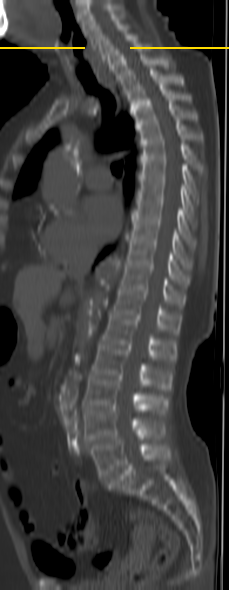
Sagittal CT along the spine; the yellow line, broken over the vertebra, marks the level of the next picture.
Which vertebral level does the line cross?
The slice is at C5.
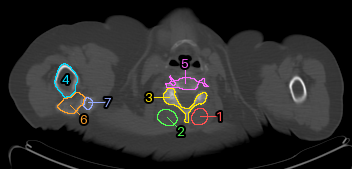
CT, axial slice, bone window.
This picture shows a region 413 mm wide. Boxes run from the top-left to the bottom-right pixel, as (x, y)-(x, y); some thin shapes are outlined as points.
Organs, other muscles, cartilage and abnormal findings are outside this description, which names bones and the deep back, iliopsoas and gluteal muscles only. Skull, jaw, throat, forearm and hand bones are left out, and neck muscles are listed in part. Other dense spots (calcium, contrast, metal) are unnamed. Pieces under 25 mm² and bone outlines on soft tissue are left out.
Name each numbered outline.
1: left deep back muscles (part)
2: right deep back muscles (part)
3: C6 vertebra
4: right humerus
5: C5 vertebra
6: right scapula
7: right clavicle
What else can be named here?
Left humerus: (289, 74)-(305, 102)